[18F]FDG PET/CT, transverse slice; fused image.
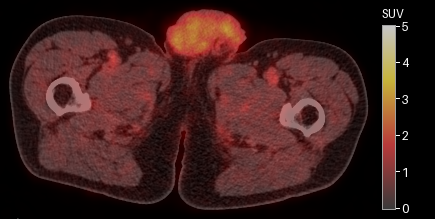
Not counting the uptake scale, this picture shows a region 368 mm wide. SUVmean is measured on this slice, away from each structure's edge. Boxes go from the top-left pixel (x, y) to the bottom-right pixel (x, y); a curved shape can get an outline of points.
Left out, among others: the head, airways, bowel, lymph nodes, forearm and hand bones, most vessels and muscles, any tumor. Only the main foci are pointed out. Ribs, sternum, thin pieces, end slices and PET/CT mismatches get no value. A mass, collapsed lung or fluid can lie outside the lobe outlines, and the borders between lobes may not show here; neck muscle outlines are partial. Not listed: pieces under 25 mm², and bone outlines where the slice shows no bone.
Level of the upper thighs, below the pelvic bones.
Outlined structures:
- Left gluteus maximus: (220, 146) to (316, 194); SUVmean about 0.7
- Right gluteus maximus: (43, 129) to (137, 183); SUVmean about 0.6
- Left femur: (279, 98) to (324, 136); SUVmean about 0.6
- Right femur: (46, 77) to (90, 115); SUVmean about 0.6